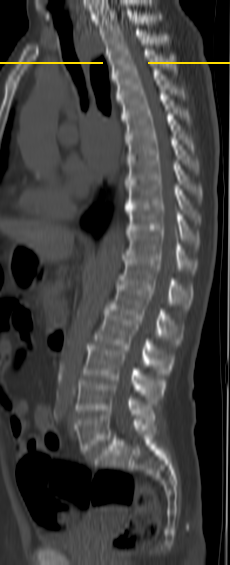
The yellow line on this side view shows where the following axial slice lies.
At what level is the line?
The line runs through the body of T3.
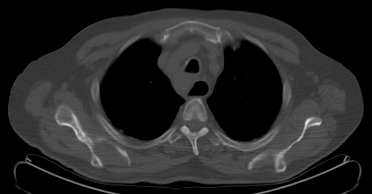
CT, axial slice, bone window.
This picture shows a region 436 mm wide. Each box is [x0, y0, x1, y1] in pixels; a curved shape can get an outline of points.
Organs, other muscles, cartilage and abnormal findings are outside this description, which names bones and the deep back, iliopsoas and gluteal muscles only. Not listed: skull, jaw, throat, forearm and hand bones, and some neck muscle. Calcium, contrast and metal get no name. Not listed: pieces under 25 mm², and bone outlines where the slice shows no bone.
| Structure | Location |
|---|---|
| T3 vertebra | [182, 99, 206, 121] and outline 181,130 188,130 191,132 207,130 205,134 199,136 195,141 197,149 196,154 194,153 190,140 |
| part of T4 | [168, 133, 180, 142] and [211, 138, 218, 145] and [181, 126, 187, 129] |
| left 2nd rib | [247, 36, 266, 51] |
| left 3rd rib | [283, 82, 290, 105] |
| left 4th rib | outline 277,127 276,133 270,140 251,150 241,150 224,144 215,133 217,131 239,144 251,144 |
| right 2nd rib | [119, 36, 137, 53] |
| right 3rd rib | [91, 81, 98, 101] |
| right 4th rib | outline 100,117 128,144 133,146 147,145 171,128 175,127 175,129 164,141 148,147 136,148 125,145 114,138 103,126 |
| sternum | [165, 20, 218, 41] |
| left scapula | outline 310,116 319,117 321,122 309,127 301,139 287,151 283,170 276,169 270,154 257,160 249,168 250,161 267,146 283,149 291,143 300,134 306,118 |
| right scapula | outline 61,105 70,107 88,132 105,136 122,148 128,160 116,148 113,149 109,142 101,141 94,145 93,150 102,164 92,164 88,147 76,138 69,126 60,125 56,121 55,113 |
| left deep back muscles | [198, 137, 221, 155] |
| right deep back muscles | [165, 137, 190, 156] |